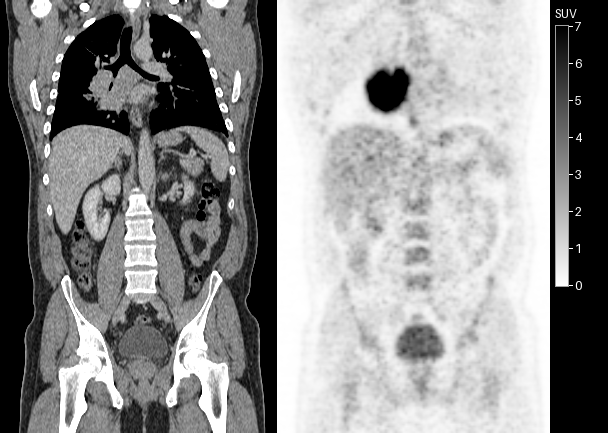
18F-FDG PET/CT, coronal view; left: CT; right: PET, darker meaning more uptake.
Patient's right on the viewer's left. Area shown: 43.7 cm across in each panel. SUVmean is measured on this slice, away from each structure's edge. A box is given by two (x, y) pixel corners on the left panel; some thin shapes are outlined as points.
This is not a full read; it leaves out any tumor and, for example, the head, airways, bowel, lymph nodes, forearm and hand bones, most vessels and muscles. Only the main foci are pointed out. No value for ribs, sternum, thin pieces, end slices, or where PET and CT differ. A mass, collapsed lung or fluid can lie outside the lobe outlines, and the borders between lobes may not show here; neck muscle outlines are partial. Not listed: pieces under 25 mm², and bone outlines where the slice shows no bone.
The plane lies in the middle of the trunk.
[{"structure": "left adrenal", "location": "(158, 154)-(165, 162)"}, {"structure": "right adrenal", "location": "(110, 157)-(121, 171)"}, {"structure": "bladder", "location": "(119, 330)-(143, 355) and (153, 334)-(165, 351) and (148, 343)-(158, 350)", "uptake": "SUV up to 5.4 here"}, {"structure": "left kidney", "location": "(183, 182)-(193, 201)"}, {"structure": "right kidney", "location": "(82, 186)-(109, 239) and (101, 176)-(120, 194)", "uptake": "mean SUV 2.1"}, {"structure": "liver", "location": "(48, 126)-(129, 233)", "uptake": "mean SUV 2.1"}, {"structure": "lower lobe of the left lung", "location": "(150, 82)-(226, 134)", "uptake": "mean SUV 0.8"}, {"structure": "lower lobe of the right lung", "location": "(49, 86)-(128, 138)", "uptake": "mean SUV 0.4"}, {"structure": "upper lobe of the left lung", "location": "(150, 15)-(210, 87) and (157, 82)-(160, 85)", "uptake": "mean SUV 0.8"}, {"structure": "upper lobe of the right lung", "location": "(58, 15)-(123, 89)", "uptake": "mean SUV 0.9"}, {"structure": "pancreas", "location": "(179, 156)-(203, 175)", "uptake": "mean SUV 2.0"}, {"structure": "spleen", "location": "outline (186, 126) (204, 129) (212, 133) (224, 144) (229, 163) (224, 181) (218, 181) (211, 173) (211, 157) (197, 145) (187, 132) (176, 130) (178, 127)", "uptake": "mean SUV 1.7"}, {"structure": "stomach with its contents", "location": "(155, 129)-(182, 147)", "uptake": "mean SUV 2.5"}, {"structure": "left atrium", "location": "(128, 88)-(142, 102)"}, {"structure": "aorta", "location": "(138, 129)-(153, 192) and (133, 41)-(151, 59)", "uptake": "mean SUV 2.0"}, {"structure": "left iliac vein", "location": "(150, 294)-(170, 321)", "uptake": "mean SUV 1.2"}, {"structure": "right iliac vein", "location": "(112, 294)-(128, 323)", "uptake": "mean SUV 1.2"}, {"structure": "IVC", "location": "(119, 146)-(123, 155)"}, {"structure": "portal or splenic vein", "location": "(189, 150)-(195, 155)"}, {"structure": "pulmonary artery", "location": "(144, 62)-(164, 74)", "uptake": "mean SUV 1.3"}, {"structure": "left gluteus medius", "location": "(215, 285)-(241, 357)", "uptake": "mean SUV 0.9"}, {"structure": "right gluteus medius", "location": "(39, 289)-(65, 372)", "uptake": "mean SUV 0.8"}, {"structure": "left gluteus minimus", "location": "(205, 306)-(224, 359)", "uptake": "mean SUV 1.0"}, {"structure": "right gluteus minimus", "location": "(58, 306)-(78, 363)", "uptake": "mean SUV 1.0"}, {"structure": "left iliopsoas muscle", "location": "outline (157, 216) (161, 217) (170, 232) (170, 237) (179, 259) (179, 265) (182, 270) (182, 301) (187, 302) (194, 298) (199, 293) (205, 279) (208, 279) (208, 293) (205, 301) (199, 307) (195, 316) (184, 325) (175, 323) (171, 307) (166, 303) (160, 286) (159, 264) (156, 256) (158, 238) (154, 230) (154, 219)", "uptake": "mean SUV 0.9"}, {"structure": "right iliopsoas muscle", "location": "(72, 216)-(123, 329)", "uptake": "mean SUV 0.8"}, {"structure": "left iliac bone, acetabulum and ischium", "location": "outline (213, 270) (217, 272) (221, 280) (210, 300) (202, 330) (206, 348) (204, 351) (192, 351) (179, 358) (179, 363) (184, 364) (190, 372) (188, 376) (183, 376) (177, 382) (175, 402) (168, 406) (165, 396) (166, 390) (171, 388) (174, 383) (173, 362) (180, 332) (196, 316) (203, 305) (209, 293) (211, 272)", "uptake": "mean SUV 1.6"}, {"structure": "right iliac bone, acetabulum and ischium", "location": "outline (63, 276) (67, 276) (69, 279) (74, 305) (86, 320) (96, 328) (103, 339) (104, 348) (111, 364) (112, 383) (123, 401) (120, 408) (114, 406) (112, 394) (107, 384) (96, 378) (103, 366) (102, 364) (92, 355) (80, 355) (77, 353) (79, 330) (77, 329) (74, 313) (60, 284)", "uptake": "mean SUV 1.6"}, {"structure": "left clavicle", "location": "(169, 0)-(178, 5)"}, {"structure": "right clavicle", "location": "(80, 2)-(88, 12)"}, {"structure": "left femur", "location": "(183, 349)-(228, 432)", "uptake": "mean SUV 1.3"}, {"structure": "right femur", "location": "(58, 354)-(101, 432)", "uptake": "mean SUV 1.4"}, {"structure": "left humerus", "location": "(207, 0)-(227, 8)", "uptake": "mean SUV 1.5"}, {"structure": "right humerus", "location": "(31, 0)-(50, 18)", "uptake": "mean SUV 1.3"}, {"structure": "left scapula", "location": "(232, 71)-(239, 100)"}, {"structure": "right scapula", "location": "(30, 81)-(39, 110)", "uptake": "mean SUV 1.0"}, {"structure": "vertebrae (parts of five levels)", "location": "(124, 0)-(139, 6) and (126, 195)-(150, 215) and (124, 219)-(154, 239) and (124, 246)-(155, 265) and (126, 270)-(156, 293)", "uptake": "mean SUV 2.6"}, {"structure": "right ribs", "location": "(83, 19)-(93, 27) and (65, 36)-(73, 42) and (56, 54)-(62, 63) and (52, 73)-(57, 80) and (51, 90)-(56, 98) and (46, 107)-(53, 113) and (44, 124)-(50, 134) and (44, 144)-(48, 156) and (43, 174)-(47, 185) and (48, 204)-(50, 215)"}, {"structure": "left ribs", "location": "(168, 15)-(181, 21) and (190, 32)-(199, 36) and (202, 51)-(209, 57) and (210, 69)-(217, 78) and (215, 88)-(221, 96) and (219, 103)-(226, 111) and (225, 120)-(231, 130) and (229, 142)-(233, 153) and (230, 167)-(234, 175) and (229, 199)-(233, 209)"}]
On PET there is increased uptake at (123, 328)-(160, 357), in or next to the bladder (SUV up to 5.4 here).
An area of increased uptake lies in the chest, right of the midline, covering (87, 66)-(134, 111); peak above the display maximum of SUV 7.